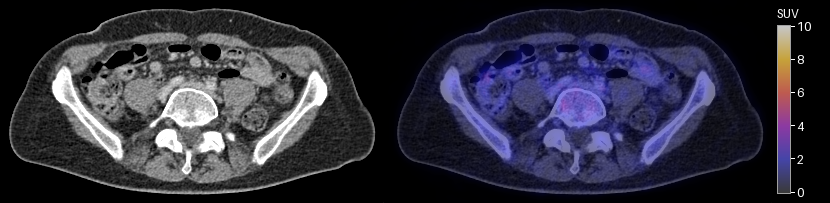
[18F]FDG PET/CT, axial slice; CT on the left, PET fused with CT on the right.
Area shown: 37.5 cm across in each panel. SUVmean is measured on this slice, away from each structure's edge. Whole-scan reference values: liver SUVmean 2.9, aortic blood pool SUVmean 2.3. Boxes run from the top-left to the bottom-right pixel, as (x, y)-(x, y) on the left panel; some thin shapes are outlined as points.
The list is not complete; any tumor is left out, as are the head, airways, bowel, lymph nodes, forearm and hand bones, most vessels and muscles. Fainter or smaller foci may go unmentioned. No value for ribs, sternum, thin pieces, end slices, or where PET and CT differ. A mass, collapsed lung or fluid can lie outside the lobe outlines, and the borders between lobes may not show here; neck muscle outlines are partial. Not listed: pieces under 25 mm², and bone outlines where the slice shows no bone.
Level of the iliac crests.
Anatomy and uptake:
- Left iliac artery: (207, 80)-(216, 89)
- Right iliac artery: (168, 77)-(183, 85)
- Left iliac vein: (182, 81)-(216, 99)
- Right iliac vein: (157, 86)-(170, 99)
- Left deep back muscles: (194, 150)-(247, 180); SUVmean 0.9
- Right deep back muscles: (128, 143)-(181, 179); SUVmean 0.8
- Left gluteus medius: (282, 109)-(316, 148); SUVmean 0.6
- Right gluteus medius: outline (63, 107) (67, 107) (92, 133) (95, 143) (87, 142) (73, 131) (63, 116); SUVmean 0.7
- Left psoas: (222, 80)-(253, 114); SUVmean 1.1
- Right psoas: (124, 78)-(156, 111); SUVmean 1.0
- Left ilium: outline (313, 70) (326, 84) (323, 102) (311, 106) (296, 121) (263, 163) (253, 162) (257, 143) (283, 123) (301, 102); SUVmean 1.6
- Right ilium: outline (62, 66) (69, 67) (72, 86) (81, 105) (118, 137) (123, 150) (121, 159) (113, 157) (73, 109) (54, 96) (53, 81); SUVmean 1.7
- Sacrum: (210, 132)-(221, 139)
- Vertebra: (162, 89)-(216, 125) and (159, 135)-(181, 151) and (200, 140)-(219, 151) and (182, 152)-(190, 173); SUVmean 2.3